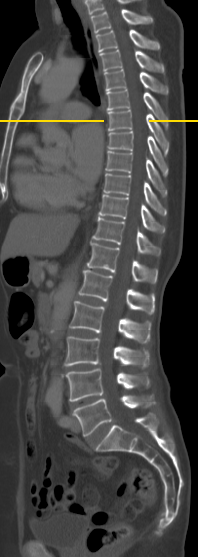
Sagittal CT along the spine; the yellow line, broken over the vertebra, marks the level of the next picture.
The line runs through the body of T6.
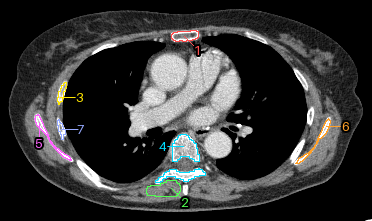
CT, axial slice, soft-tissue window.
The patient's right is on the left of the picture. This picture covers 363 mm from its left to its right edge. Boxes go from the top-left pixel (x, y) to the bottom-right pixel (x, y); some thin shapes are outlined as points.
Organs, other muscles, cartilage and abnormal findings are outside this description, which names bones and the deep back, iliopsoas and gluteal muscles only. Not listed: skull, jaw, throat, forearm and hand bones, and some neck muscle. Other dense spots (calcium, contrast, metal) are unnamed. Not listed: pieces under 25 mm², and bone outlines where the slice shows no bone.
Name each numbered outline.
1: sternum
2: right paraspinal muscles
3: right rib 4
4: T6
5: right scapula
6: left scapula
7: right rib 5
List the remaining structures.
Part of T5: (183, 185) to (186, 193)
Left rib 3: (246, 32) to (266, 42)
Left rib 4: (294, 69) to (306, 88)
Left rib 5: (307, 108) to (313, 124)
Left rib 6: (291, 140) to (303, 162)
Right rib 3: (93, 43) to (114, 53)
Right rib 6: (78, 160) to (114, 188)
Left paraspinal muscles: (190, 179) to (228, 196)